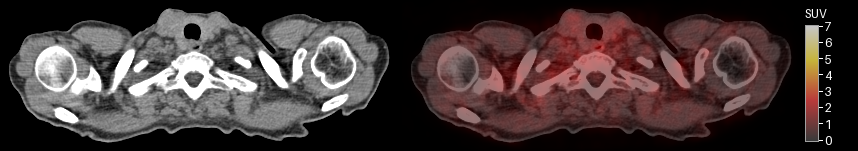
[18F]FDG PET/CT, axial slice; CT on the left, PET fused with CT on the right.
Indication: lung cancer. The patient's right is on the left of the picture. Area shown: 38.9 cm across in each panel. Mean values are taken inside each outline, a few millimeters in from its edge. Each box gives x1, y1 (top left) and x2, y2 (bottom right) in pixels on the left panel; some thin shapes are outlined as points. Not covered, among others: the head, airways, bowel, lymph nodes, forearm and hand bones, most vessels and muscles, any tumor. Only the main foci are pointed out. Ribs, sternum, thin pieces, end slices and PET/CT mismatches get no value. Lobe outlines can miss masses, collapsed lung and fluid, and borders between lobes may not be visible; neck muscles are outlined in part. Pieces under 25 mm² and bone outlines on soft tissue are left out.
Lower neck and top of the chest.
[{"structure": "left lobe of the thyroid", "location": "x1=192 y1=20 x2=211 y2=41"}, {"structure": "right lobe of the thyroid", "location": "x1=175 y1=20 x2=191 y2=45"}, {"structure": "left paraspinal muscles", "location": "x1=200 y1=90 x2=227 y2=115", "uptake": "mean SUV 0.8"}, {"structure": "right paraspinal muscles", "location": "x1=160 y1=91 x2=189 y2=113", "uptake": "mean SUV 0.8"}, {"structure": "left clavicle", "location": "outline 260,51 278,66 282,77 291,84 289,87 279,85 272,78 262,63", "uptake": "mean SUV 1.0"}, {"structure": "right clavicle", "location": "outline 129,50 134,52 130,65 117,86 110,91 115,71"}, {"structure": "left humerus", "location": "x1=311 y1=37 x2=355 y2=88", "uptake": "mean SUV 0.4"}, {"structure": "right humerus", "location": "x1=35 y1=46 x2=77 y2=93", "uptake": "mean SUV 0.5"}, {"structure": "left scapula", "location": "x1=290 y1=49 x2=305 y2=84 and x1=322 y1=94 x2=347 y2=110", "uptake": "mean SUV 0.8"}, {"structure": "right scapula", "location": "x1=66 y1=67 x2=101 y2=94 and x1=54 y1=108 x2=77 y2=122", "uptake": "mean SUV 0.9"}, {"structure": "vertebrae (parts of two levels)", "location": "x1=176 y1=53 x2=212 y2=70 and x1=160 y1=70 x2=230 y2=98", "uptake": "mean SUV 1.3"}, {"structure": "right ribs", "location": "x1=134 y1=60 x2=147 y2=70 and outline 172,63 175,66 173,74 157,83 148,84 143,93 131,92 131,87 156,76 169,68"}, {"structure": "left ribs", "location": "x1=234 y1=57 x2=250 y2=67 and outline 216,69 230,75 243,77 248,82 255,84 255,87 250,90 239,89 215,73"}]